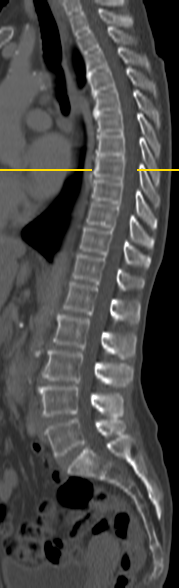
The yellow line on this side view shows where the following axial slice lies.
The line runs through the body of T8.
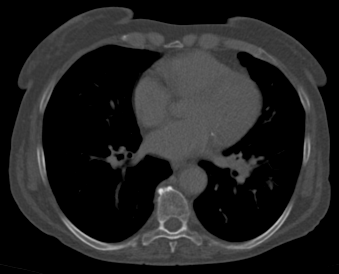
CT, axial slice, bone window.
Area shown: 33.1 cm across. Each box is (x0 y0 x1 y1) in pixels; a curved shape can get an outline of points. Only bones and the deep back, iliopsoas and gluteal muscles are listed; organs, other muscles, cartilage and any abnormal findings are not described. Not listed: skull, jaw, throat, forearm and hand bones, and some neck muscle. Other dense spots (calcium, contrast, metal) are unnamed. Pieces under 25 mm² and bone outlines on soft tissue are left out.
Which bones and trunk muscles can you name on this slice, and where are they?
Labeled structures:
Part of T7: (170 241 176 251)
T8 vertebra: (142 187 202 244)
Left 5th rib: (255 48 274 61)
Left 6th rib: (298 90 309 110)
Left 7th rib: (303 137 309 164)
Left 8th rib: outline 290,204 288,215 282,224 255,246 232,249 209,244 209,239 204,236 224,245 245,244 271,228
Right 6th rib: (39 84 52 112)
Right 7th rib: (38 147 46 184)
Right 8th rib: outline 64,218 89,238 104,244 120,245 132,241 136,236 137,238 134,246 96,249 73,233 62,220
Left deep back muscles: (178 241 211 257)
Right deep back muscles: (136 241 168 257)